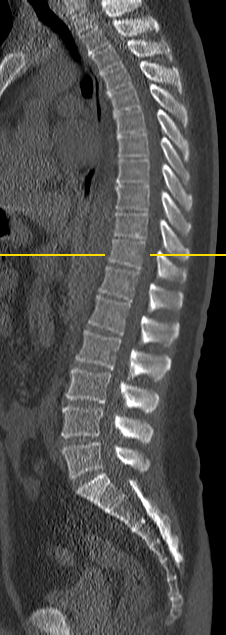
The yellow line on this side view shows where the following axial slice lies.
The line runs through the body of T11.
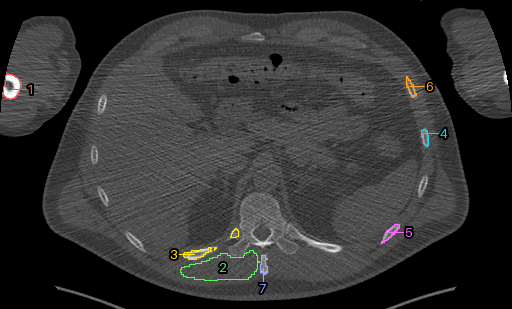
CT, axial slice, bone window.
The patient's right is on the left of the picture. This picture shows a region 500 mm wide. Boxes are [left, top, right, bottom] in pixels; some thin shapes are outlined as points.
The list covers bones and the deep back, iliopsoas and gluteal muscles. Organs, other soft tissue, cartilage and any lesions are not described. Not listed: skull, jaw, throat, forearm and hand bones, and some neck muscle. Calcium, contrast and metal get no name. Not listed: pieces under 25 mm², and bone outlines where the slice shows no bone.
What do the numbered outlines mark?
1: right humerus
2: right deep back muscles
3: right 11th rib
4: left 8th rib
5: left 10th rib
6: left 7th rib
7: T10 vertebra
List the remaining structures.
T11 vertebra: [229, 193, 297, 256]
Left 9th rib: [418, 175, 427, 195]
Left 11th rib: outline 288,224 303,236 317,243 337,244 342,246 342,249 332,252 309,245 301,239 291,238 287,233
Right 7th rib: [98, 95, 106, 112]
Right 8th rib: [91, 146, 97, 163]
Right 9th rib: [98, 186, 106, 205]
Right 10th rib: [124, 232, 145, 251]
Sternum: [247, 32, 263, 40]
Left deep back muscles: [269, 249, 350, 277]